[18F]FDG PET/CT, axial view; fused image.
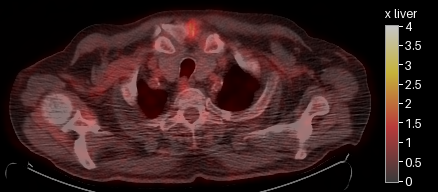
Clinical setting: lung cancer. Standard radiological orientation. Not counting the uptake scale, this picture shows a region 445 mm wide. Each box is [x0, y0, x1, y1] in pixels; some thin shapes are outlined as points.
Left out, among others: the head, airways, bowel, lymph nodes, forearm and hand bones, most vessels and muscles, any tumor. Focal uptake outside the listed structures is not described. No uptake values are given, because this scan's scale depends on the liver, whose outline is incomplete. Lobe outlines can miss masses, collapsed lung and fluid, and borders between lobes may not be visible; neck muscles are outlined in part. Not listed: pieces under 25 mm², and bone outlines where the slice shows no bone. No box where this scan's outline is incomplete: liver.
Level of the thoracic inlet.
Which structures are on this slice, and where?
| Structure | Location |
|---|---|
| left upper lobe | [219, 66, 255, 110] |
| right upper lobe | [137, 83, 166, 117] |
| left thyroid lobe | [191, 52, 214, 80] |
| right thyroid lobe | [159, 51, 186, 80] |
| left deep back muscles | [199, 124, 224, 148] |
| right deep back muscles | [163, 125, 187, 147] |
| left clavicle | [204, 34, 226, 52] |
| right clavicle | [152, 35, 174, 52] |
| right humerus | [42, 93, 76, 126] |
| left scapula | outline 315,96 322,96 327,100 328,111 312,118 311,135 304,147 305,156 296,157 300,147 299,140 294,135 276,134 291,133 285,129 276,132 274,127 295,123 |
| right scapula | [60, 110, 99, 168] |
| sternum | [161, 24, 180, 38] |
| vertebrae (parts of two levels) | [175, 88, 204, 106] and outline 195,106 203,106 208,113 220,119 221,123 206,121 193,131 181,122 167,129 161,128 161,123 172,118 182,107 185,107 182,113 184,119 190,124 194,123 200,115 |
| right ribs | [122, 71, 137, 104] and [147, 104, 175, 126] |
| left ribs | [235, 54, 257, 74] and outline 268,83 271,93 265,107 250,118 225,118 213,112 206,104 208,100 223,111 241,113 256,104 |